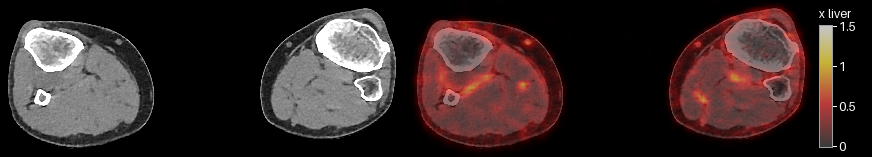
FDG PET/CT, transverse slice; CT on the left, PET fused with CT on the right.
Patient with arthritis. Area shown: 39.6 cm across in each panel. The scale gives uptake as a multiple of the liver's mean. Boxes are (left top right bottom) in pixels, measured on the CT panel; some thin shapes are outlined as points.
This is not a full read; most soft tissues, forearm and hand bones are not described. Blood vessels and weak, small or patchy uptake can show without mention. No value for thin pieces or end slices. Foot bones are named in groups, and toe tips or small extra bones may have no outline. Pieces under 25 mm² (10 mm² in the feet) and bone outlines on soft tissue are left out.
Knee region.
[{"structure": "left fibula", "location": "(356 76 382 100)", "uptake": "mean uptake 0.1 times the liver's"}, {"structure": "right fibula", "location": "(35 88 51 104)"}, {"structure": "left tibia", "location": "(316 18 388 70)", "uptake": "mean uptake 0.1 times the liver's"}, {"structure": "right tibia", "location": "(24 27 83 72)", "uptake": "mean uptake 0.1 times the liver's"}]